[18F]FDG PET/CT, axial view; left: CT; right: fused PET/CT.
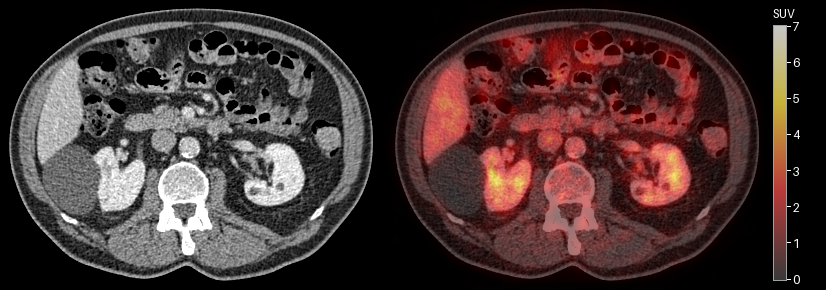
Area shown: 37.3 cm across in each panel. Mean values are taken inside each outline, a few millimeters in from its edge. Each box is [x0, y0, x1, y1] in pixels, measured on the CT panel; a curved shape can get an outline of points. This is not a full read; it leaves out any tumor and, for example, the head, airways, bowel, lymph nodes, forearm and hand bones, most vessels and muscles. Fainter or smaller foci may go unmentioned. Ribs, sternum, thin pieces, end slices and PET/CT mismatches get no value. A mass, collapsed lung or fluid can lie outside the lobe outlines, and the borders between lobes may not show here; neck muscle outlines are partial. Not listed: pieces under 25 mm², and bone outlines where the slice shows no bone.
The slice passes through the abdomen.
| Structure | Location | Uptake |
|---|---|---|
| left kidney | [245, 144, 304, 204] | SUVmean 3.0 |
| right kidney | [94, 147, 145, 210] | SUVmean 3.2 |
| liver | [37, 61, 82, 161] | SUVmean 2.5 |
| pancreas | [154, 105, 193, 130] | SUVmean 1.8 |
| aorta | [178, 136, 199, 157] | SUVmean 2.1 |
| inferior vena cava | [152, 130, 176, 150] | SUVmean 2.5 |
| left deep back muscles | [197, 221, 262, 264] | SUVmean 0.7 |
| right deep back muscles | [111, 225, 177, 263] | SUVmean 0.8 |
| left psoas | [209, 168, 224, 206] | SUVmean 0.6 |
| right psoas | [143, 171, 157, 210] | SUVmean 0.9 |
| vertebrae (parts of two levels) | [157, 162, 211, 230] and [188, 216, 202, 229] and [166, 218, 180, 230] and [181, 228, 194, 254] | SUVmean 1.7 |
| right rib | [61, 213, 76, 223] | - |
| left rib | [311, 208, 319, 218] | - |
Increased uptake in or close to the left kidney lies at [285, 170, 292, 181]; peak SUV 4.9 in this picture. On PET there is increased uptake at [104, 169, 114, 186] and [129, 179, 135, 187], in or next to the right kidney (highest among them: peak SUV 5.6 in this picture).